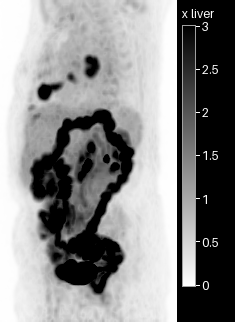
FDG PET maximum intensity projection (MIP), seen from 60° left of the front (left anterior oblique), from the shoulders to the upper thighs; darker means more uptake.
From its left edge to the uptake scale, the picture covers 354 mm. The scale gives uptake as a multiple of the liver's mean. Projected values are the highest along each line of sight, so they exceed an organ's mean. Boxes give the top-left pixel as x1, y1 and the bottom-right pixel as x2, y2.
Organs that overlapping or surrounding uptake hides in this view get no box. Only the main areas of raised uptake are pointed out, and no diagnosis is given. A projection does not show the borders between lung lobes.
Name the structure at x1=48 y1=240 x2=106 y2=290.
Urinary bladder, peak above 3 times the liver's mean, the top of the scale.
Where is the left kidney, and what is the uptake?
At x1=95 y1=124 x2=134 y2=177; peak above 3 times the liver's mean, the top of the scale.
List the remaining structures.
Spleen: x1=106 y1=101 x2=143 y2=152; projected value about 0.9 x the liver's mean
Right kidney: x1=66 y1=129 x2=101 y2=187; peak above 3 times the liver's mean, the top of the scale
Increased uptake in the chest, right of the midline covers x1=36 y1=81 x2=64 y2=100 (peak above 3 times the liver's mean, the top of the scale). A focus of increased uptake lies in the chest, near the midline, at x1=82 y1=54 x2=101 y2=80; peak above 3 times the liver's mean, the top of the scale. A focus of increased uptake lies in the right lung field, in or next to the right middle lobe, at x1=65 y1=71 x2=78 y2=84; peak uptake 2.7 times the liver's mean.
Further areas of uptake project over the abdomen or pelvis at x1=29 y1=109 x2=134 y2=295; peak above 3 times the liver's mean, the top of the scale.